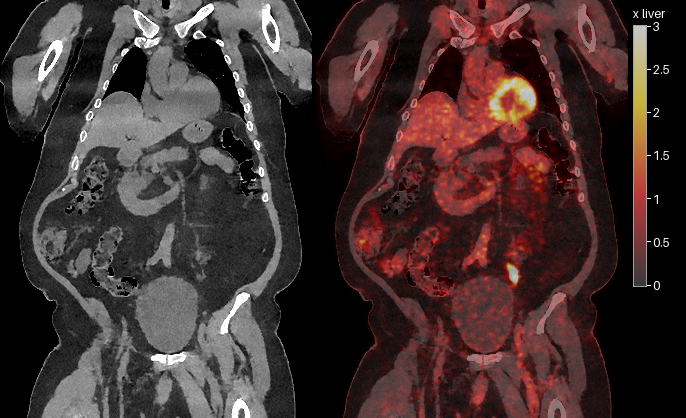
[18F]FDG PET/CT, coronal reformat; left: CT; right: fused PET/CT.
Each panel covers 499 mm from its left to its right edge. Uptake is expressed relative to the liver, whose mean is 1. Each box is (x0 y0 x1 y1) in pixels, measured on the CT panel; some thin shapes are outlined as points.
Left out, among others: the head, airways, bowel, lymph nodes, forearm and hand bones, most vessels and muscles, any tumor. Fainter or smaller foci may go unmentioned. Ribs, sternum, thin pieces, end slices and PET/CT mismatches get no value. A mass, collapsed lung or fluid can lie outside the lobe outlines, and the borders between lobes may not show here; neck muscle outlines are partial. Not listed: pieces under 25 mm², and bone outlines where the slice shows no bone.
The plane lies in the front part of the trunk.
On this slice:
- Bladder: (136 278 195 352); up to 1.1 x liver
- Liver: (79 90 181 160); here 1.0 times the whole liver's mean
- Middle lobe of the right lung: (104 73 143 97); about 0.2 x liver
- Upper lobe of the left lung: outline 198,38 209,38 216,41 220,46 225,63 233,75 238,100 243,106 242,115 224,97 219,86 210,76 196,67 187,54 185,48 189,41; about 0.2 x liver
- Upper lobe of the right lung: (114 46 145 78); about 0.2 x liver
- Pancreas: outline 172,146 187,148 188,157 165,160 163,163 158,164 147,164 144,169 151,174 151,178 145,187 135,190 132,183 133,173 135,171 141,172 142,165 140,161 143,156 153,154 164,148 171,148; about 0.6 x liver
- Stomach with its contents: (183 120 213 142) and (121 148 139 157); about 0.9 x liver
- Left lobe of the thyroid: (163 0 179 18)
- Right lobe of the thyroid: (156 8 163 15)
- Heart muscle: (176 76 219 118); about 2.5 x liver
- Right atrium: (141 85 157 114); about 0.7 x liver
- Left ventricle: (185 81 213 113); about 1.8 x liver
- Right ventricle: (154 75 187 124); about 1.1 x liver
- Aorta: (147 46 170 94) and (160 222 174 251); about 0.9 x liver
- Left common iliac artery: (162 252 170 266)
- Left iliac or femoral artery: (200 323 205 331)
- Right common iliac artery: (146 250 162 264); about 0.9 x liver
- Right external iliac or femoral artery: (122 322 126 342)
- Right femoral artery: (117 347 121 356)
- Left external iliac or femoral vein: (197 329 204 352)
- Right femoral vein: (121 352 128 366)
- Portal or splenic vein: (152 165 158 170)
- Pulmonary artery: (169 61 187 75); about 0.8 x liver
- Left gluteus medius: (243 320 254 333)
- Left gluteus minimus: (232 307 245 332)
- Left iliopsoas muscle: (205 298 234 382); about 0.4 x liver
- Left iliac bone: outline 243,292 249,293 249,296 235,308 235,311 228,320 226,331 221,333 222,322 234,306 238,294; about 0.4 x liver
- Left pubic bone near the pubic tubercle: (168 353 185 364); about 0.6 x liver
- Right pubic bone near the pubic tubercle: (151 353 165 363)
- Left clavicle: outline 208,3 212,3 213,8 204,17 190,25 182,37 175,29 175,26 192,19; about 0.4 x liver
- Right clavicle: (133 9 157 37); about 0.8 x liver
- Left femur: (232 395 249 417); about 0.2 x liver
- Left humerus: (261 0 279 49); about 0.4 x liver
- Right humerus: (39 38 62 78); about 0.4 x liver
- Sternum: (148 38 157 45)
- Right ribs: (134 36 146 47) and (121 49 128 55) and (112 64 116 72) and (103 81 107 89) and (94 99 100 107) and (86 111 92 119) and (80 130 85 140) and (72 156 76 169)
- Left ribs: (193 30 204 38) and (216 39 223 45) and (224 55 229 64) and (232 73 238 80) and (237 89 243 97) and (244 104 248 112) and (247 123 251 130) and (254 140 259 149) and (259 168 262 175) and (263 193 266 200)
Further areas of uptake in the abdomen or pelvis: (191 264 201 283); peak above the display maximum of 3 x liver.